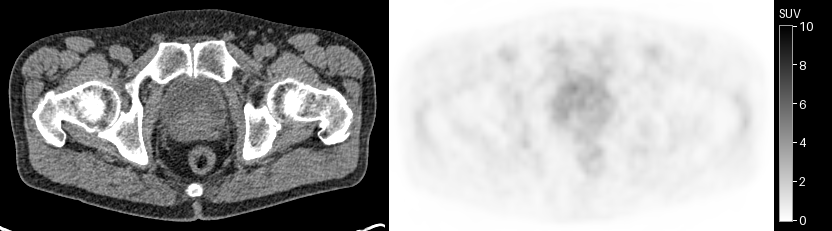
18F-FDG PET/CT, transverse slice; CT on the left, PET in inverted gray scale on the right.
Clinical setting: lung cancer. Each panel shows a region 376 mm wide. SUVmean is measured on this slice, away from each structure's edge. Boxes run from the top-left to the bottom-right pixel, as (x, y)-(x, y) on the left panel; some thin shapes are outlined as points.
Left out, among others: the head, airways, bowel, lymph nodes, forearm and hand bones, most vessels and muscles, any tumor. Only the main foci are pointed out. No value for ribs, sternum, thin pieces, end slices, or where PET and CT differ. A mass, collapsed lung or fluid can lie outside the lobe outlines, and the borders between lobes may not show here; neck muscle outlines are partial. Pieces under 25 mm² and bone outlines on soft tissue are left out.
The slice passes through the pelvis.
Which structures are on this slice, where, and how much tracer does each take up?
Structures:
Urinary bladder: (164, 79)-(223, 121); peak SUV 4.4 in this picture
Left femoral artery: (265, 45)-(275, 56)
Right femoral artery: (110, 46)-(120, 57)
Left femoral vein: (253, 46)-(266, 59)
Right femoral vein: (119, 48)-(132, 62)
Left gluteus maximus: (214, 143)-(355, 201); SUVmean 0.6
Right gluteus maximus: (31, 145)-(173, 204); SUVmean 0.6
Left iliopsoas: (273, 52)-(318, 80); SUVmean 0.8
Right iliopsoas: (77, 54)-(109, 76); SUVmean 0.9
Left ischium: (242, 101)-(280, 159); SUVmean 0.9
Left pubic bone: (193, 40)-(235, 82); SUVmean 1.6
Right acetabulum, ischium and pubic bone: outline (161, 43) (189, 46) (190, 70) (164, 84) (149, 76) (140, 81) (137, 96) (143, 109) (141, 139) (147, 161) (138, 164) (122, 156) (115, 145) (99, 136) (99, 132) (118, 120) (122, 112) (130, 111) (133, 98) (125, 85) (147, 67); SUVmean 1.3
Coccyx or lowest sacrum: (187, 185)-(201, 196)
Left femur: (267, 78)-(352, 143); SUVmean 0.5
Right femur: (33, 81)-(120, 145); SUVmean 0.6